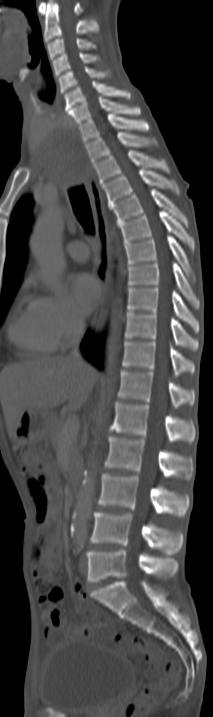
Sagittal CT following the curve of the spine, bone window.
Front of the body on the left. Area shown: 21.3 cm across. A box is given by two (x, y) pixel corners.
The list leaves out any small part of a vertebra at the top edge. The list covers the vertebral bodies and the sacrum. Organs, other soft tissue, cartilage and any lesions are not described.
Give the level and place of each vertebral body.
[{"structure": "C1", "location": "(39, 3)-(44, 14) (front arch)"}, {"structure": "C2", "location": "(44, 0)-(61, 41) (cut by the top edge)"}, {"structure": "C3", "location": "(48, 40)-(63, 54)"}, {"structure": "C4", "location": "(54, 58)-(68, 72)"}, {"structure": "C5", "location": "(60, 74)-(74, 86)"}, {"structure": "C6", "location": "(66, 90)-(82, 104)"}, {"structure": "C7", "location": "(71, 105)-(88, 120)"}, {"structure": "T1", "location": "(80, 122)-(97, 137)"}, {"structure": "T2", "location": "(87, 141)-(107, 158)"}, {"structure": "T3", "location": "(97, 159)-(118, 178)"}, {"structure": "T4", "location": "(104, 178)-(130, 201)"}, {"structure": "T5", "location": "(112, 197)-(141, 218)"}, {"structure": "T6", "location": "(120, 219)-(149, 239)"}, {"structure": "T7", "location": "(126, 242)-(155, 263)"}, {"structure": "T8", "location": "(129, 264)-(158, 284)"}, {"structure": "T9", "location": "(128, 290)-(157, 310)"}, {"structure": "T10", "location": "(126, 315)-(155, 335)"}, {"structure": "T11", "location": "(123, 342)-(154, 365)"}, {"structure": "T12", "location": "(119, 372)-(151, 398)"}, {"structure": "L1", "location": "(112, 405)-(148, 434)"}, {"structure": "L2", "location": "(106, 438)-(142, 469)"}, {"structure": "L3", "location": "(101, 475)-(138, 506)"}, {"structure": "L4", "location": "(92, 513)-(131, 542)"}, {"structure": "L5", "location": "(87, 552)-(125, 581)"}, {"structure": "sacrum and coccyx", "location": "(90, 579)-(202, 701)"}]